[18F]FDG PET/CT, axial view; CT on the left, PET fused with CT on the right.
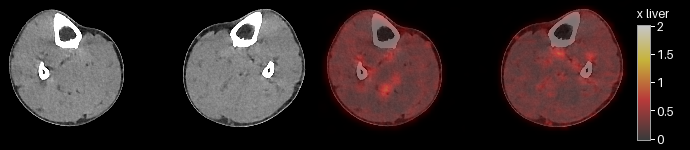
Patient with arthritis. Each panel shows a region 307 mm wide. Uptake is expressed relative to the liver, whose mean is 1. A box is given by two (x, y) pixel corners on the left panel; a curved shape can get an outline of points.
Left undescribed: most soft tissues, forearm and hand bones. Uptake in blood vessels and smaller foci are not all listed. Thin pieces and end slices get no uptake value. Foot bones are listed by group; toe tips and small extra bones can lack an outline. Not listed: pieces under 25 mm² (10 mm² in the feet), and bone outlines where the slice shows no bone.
The slice passes through the lower legs.
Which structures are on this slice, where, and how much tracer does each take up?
Anatomy and uptake:
- Left fibula: (263, 61)-(275, 77)
- Right fibula: (37, 61)-(49, 79)
- Left tibia: (231, 10)-(262, 46); about 0.1 x liver
- Right tibia: (53, 12)-(81, 48); about 0.1 x liver